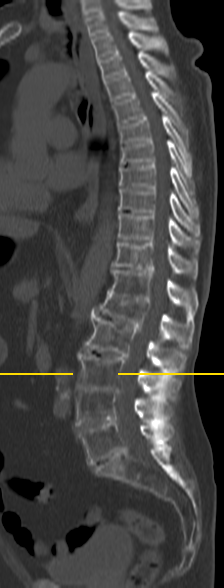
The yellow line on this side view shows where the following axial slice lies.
Level: L3.
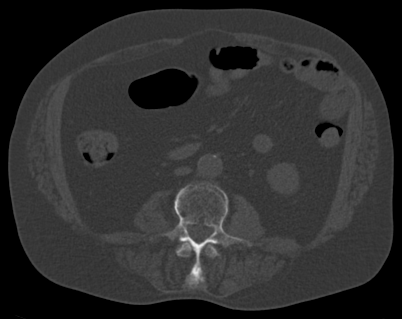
Transverse CT slice, bone window.
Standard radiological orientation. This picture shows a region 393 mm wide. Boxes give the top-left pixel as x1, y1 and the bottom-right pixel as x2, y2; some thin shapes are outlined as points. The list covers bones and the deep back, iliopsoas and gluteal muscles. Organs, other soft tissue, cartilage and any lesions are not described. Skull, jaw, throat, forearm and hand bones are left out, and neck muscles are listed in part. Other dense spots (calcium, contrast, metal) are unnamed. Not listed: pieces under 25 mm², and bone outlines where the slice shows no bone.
Anatomy:
Part of L2: x1=186 y1=267 x2=202 y2=285 and x1=177 y1=243 x2=189 y2=255 and x1=206 y1=246 x2=217 y2=255
L3 vertebra: outline 200,183 209,183 223,190 228,199 223,231 251,244 232,242 224,246 222,243 206,243 199,253 200,272 193,266 197,262 197,253 190,243 180,240 177,235 170,239 166,234 180,223 180,216 173,206 175,196 187,184
Left deep back muscles: x1=206 y1=247 x2=274 y2=294
Right deep back muscles: x1=120 y1=244 x2=186 y2=291
Left psoas: x1=229 y1=196 x2=262 y2=237
Right psoas: x1=137 y1=195 x2=165 y2=231